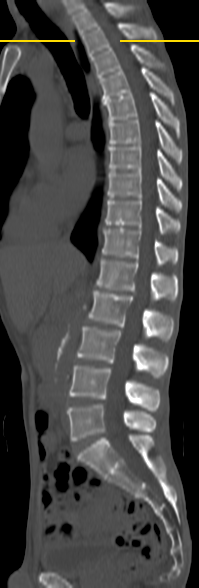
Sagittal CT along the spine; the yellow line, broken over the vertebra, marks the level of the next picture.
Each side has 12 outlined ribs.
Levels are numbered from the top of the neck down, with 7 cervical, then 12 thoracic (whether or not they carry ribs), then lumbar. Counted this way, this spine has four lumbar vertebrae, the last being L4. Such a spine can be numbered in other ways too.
The slice is at T3.
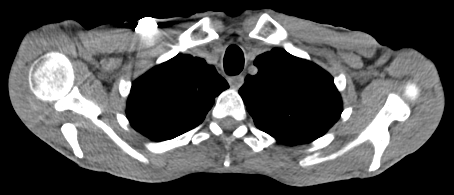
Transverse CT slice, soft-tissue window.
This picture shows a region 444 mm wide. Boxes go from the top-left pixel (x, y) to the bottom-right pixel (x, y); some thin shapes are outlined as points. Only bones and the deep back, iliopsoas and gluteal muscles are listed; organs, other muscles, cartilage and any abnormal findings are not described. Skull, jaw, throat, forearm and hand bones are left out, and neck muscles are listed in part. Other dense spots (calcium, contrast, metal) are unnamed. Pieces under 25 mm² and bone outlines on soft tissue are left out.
T3 vertebra: (213, 90) to (244, 120) and (224, 156) to (229, 164). The part of T4 is at (245, 138) to (261, 150) and (192, 133) to (207, 143) and (233, 125) to (246, 134) and (210, 124) to (221, 132). Left 1st rib: (285, 45) to (309, 58). Left 2nd rib: (335, 74) to (344, 90). Left 3rd rib at (341, 108) to (351, 120). Left 4th rib at (248, 124) to (273, 146) and (307, 135) to (332, 150). Right 1st rib: (156, 48) to (180, 63). Right 2nd rib: (119, 81) to (130, 97). The right 3rd rib is at (118, 114) to (127, 129). The right 4th rib is at outline (198, 127) (184, 144) (164, 150) (151, 150) (147, 146) (171, 141). Left clavicle: (250, 14) to (289, 43). Right clavicle at (176, 19) to (217, 48). Left humerus at (403, 82) to (418, 102). The right humerus is at (29, 52) to (73, 102). Left scapula: outline (391, 94) (399, 95) (407, 102) (409, 114) (405, 119) (393, 120) (388, 125) (389, 140) (377, 168) (369, 169) (374, 148) (367, 141) (353, 146) (337, 159) (300, 164) (308, 157) (330, 154) (353, 141). The right scapula is at outline (74, 85) (82, 96) (102, 107) (96, 119) (148, 162) (139, 162) (89, 120) (75, 118) (68, 110) (55, 108) (53, 103) and (61, 120) to (82, 157). Left deep back muscles: (232, 142) to (261, 166). Right deep back muscles at (188, 139) to (221, 163).